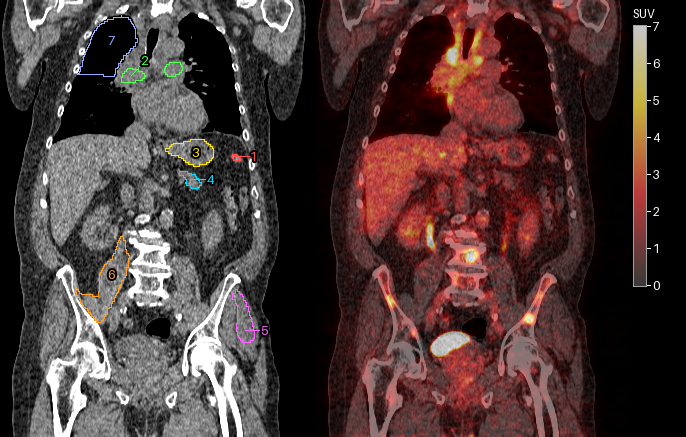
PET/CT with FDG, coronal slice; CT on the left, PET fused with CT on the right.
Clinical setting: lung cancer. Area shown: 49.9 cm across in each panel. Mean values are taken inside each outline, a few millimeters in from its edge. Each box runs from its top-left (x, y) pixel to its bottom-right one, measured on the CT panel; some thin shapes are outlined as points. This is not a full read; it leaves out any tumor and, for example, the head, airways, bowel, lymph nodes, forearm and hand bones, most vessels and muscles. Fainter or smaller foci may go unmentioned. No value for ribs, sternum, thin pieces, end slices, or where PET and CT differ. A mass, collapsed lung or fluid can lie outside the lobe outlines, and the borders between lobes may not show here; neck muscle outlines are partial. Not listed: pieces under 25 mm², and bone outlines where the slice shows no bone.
The plane lies in the middle of the trunk.
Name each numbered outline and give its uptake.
1: spleen
2: pulmonary artery, SUVmean 2.1 away from the focus
3: stomach, SUVmean 1.6
4: pancreas, SUVmean 1.1
5: left gluteus medius, SUVmean 0.6
6: right iliopsoas, SUVmean 0.7
7: right upper lobe, SUVmean 0.5
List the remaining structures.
Urinary bladder: (115, 334) to (164, 359); peak above SUV 7, the top of the scale
Left kidney: (202, 210) to (221, 248); SUVmean 2.2
Right kidney: (80, 204) to (117, 248); SUVmean 2.6
Liver: (48, 133) to (150, 245); SUVmean 2.5
Left lower lobe: (204, 126) to (240, 134)
Right lower lobe: (53, 90) to (132, 140); SUVmean 0.5
Right middle lobe: (72, 75) to (126, 104); SUVmean 0.7
Left upper lobe: (179, 15) to (240, 130); SUVmean 0.5
Myocardium: (169, 94) to (205, 132); SUVmean 1.0
Left atrium: (135, 84) to (177, 125); SUVmean 1.9
Left ventricle: (171, 101) to (193, 125); SUVmean 1.6
Aorta: (163, 39) to (184, 53) and (159, 208) to (172, 228); SUVmean 2.0
Left iliac artery: (178, 306) to (185, 335)
Right iliac artery: (108, 306) to (115, 320)
Left iliac vein: (165, 293) to (177, 310) and (176, 323) to (180, 333); SUVmean 1.4
Right iliac vein: outline (124, 291) (128, 293) (128, 299) (118, 309) (118, 323) (115, 329) (110, 329) (110, 321) (115, 314) (118, 298); SUVmean 1.7
Inferior vena cava: (122, 122) to (150, 153) and (140, 184) to (153, 213); SUVmean 1.7
Portal and splenic vein: (108, 167) to (142, 175) and (178, 176) to (184, 183)
Right gluteus medius: (39, 279) to (64, 359); SUVmean 0.7
Left gluteus minimus: (220, 298) to (237, 348); SUVmean 0.7
Right gluteus minimus: (56, 294) to (76, 353); SUVmean 0.8
Left iliopsoas: (173, 257) to (223, 327); SUVmean 0.7
Left ilium and acetabulum: outline (229, 272) (233, 272) (239, 278) (239, 282) (236, 282) (226, 294) (221, 308) (217, 324) (217, 337) (220, 341) (220, 346) (207, 344) (198, 348) (192, 354) (192, 357) (187, 360) (188, 370) (185, 376) (182, 372) (182, 362) (186, 341) (194, 328) (210, 314) (211, 309) (217, 303) (224, 288) (224, 279); SUVmean 0.9 away from the focus
Left inferior pubic (ischiopubic) ramus and ischium: (166, 392) to (176, 408); SUVmean 1.2
Left acetabulum and ischium: (191, 368) to (199, 376)
Right ilium and acetabulum: outline (65, 264) (68, 264) (71, 268) (72, 288) (76, 299) (89, 313) (100, 330) (109, 369) (106, 380) (91, 376) (91, 371) (96, 367) (97, 360) (90, 350) (79, 350) (78, 352) (72, 350) (72, 345) (77, 335) (77, 319) (65, 290) (65, 285) (62, 279) (56, 275) (58, 270); SUVmean 0.9 away from the focus
Right inferior pubic (ischiopubic) ramus and ischium: (116, 390) to (127, 404)
Sacrum: (136, 302) to (142, 305) and (149, 302) to (155, 305) and (158, 302) to (160, 305)
Left femur: (191, 343) to (242, 436); SUVmean 0.7
Right femur: (46, 347) to (98, 436); SUVmean 0.7
Left humerus: (260, 0) to (291, 33); SUVmean 0.5
Right humerus: (23, 0) to (57, 31); SUVmean 0.4
Left scapula: (236, 0) to (256, 8); SUVmean 1.5
Right scapula: (56, 0) to (81, 10); SUVmean 1.3
Vertebrae (parts of five levels): (152, 0) to (172, 12) and (152, 9) to (165, 16) and (131, 231) to (134, 233) and (140, 231) to (159, 235) and (129, 238) to (168, 267) and (130, 270) to (169, 297); SUVmean 1.6 outside the focus
Right ribs: (116, 6) to (126, 14) and (94, 15) to (106, 23) and (84, 32) to (90, 38) and (79, 49) to (83, 55) and (73, 66) to (78, 72) and (65, 83) to (70, 91) and (58, 105) to (62, 117) and (46, 137) to (50, 147) and (43, 173) to (46, 183) and (40, 199) to (46, 207)
Left ribs: (197, 13) to (207, 20) and (216, 28) to (224, 33) and (229, 47) to (234, 53) and (232, 64) to (237, 70) and (235, 83) to (239, 91) and (239, 105) to (243, 113) and (243, 129) to (248, 140) and (249, 159) to (253, 170) and (251, 186) to (257, 198) and (254, 210) to (259, 217)
Increased uptake in or close to the urinary bladder lies at (114, 332) to (153, 355); peak above SUV 7, the top of the scale. Increased uptake in or close to the right kidney lies at (110, 221) to (118, 248); peak above SUV 7, the top of the scale.
A focus of increased uptake lies in the spine, at (147, 249) to (160, 262); peak above SUV 7, the top of the scale. An area of increased uptake lies in the chest, near the midline, next to the right upper lobe and the pulmonary artery, covering (129, 32) to (166, 74); peak above SUV 7, the top of the scale. Focal uptake in the left ilium, at (208, 313) to (217, 322): peak above SUV 7, the top of the scale. There is a focus of increased uptake in the right ilium (peak SUV 6.2 in this picture), at (71, 294) to (77, 305). A focus of increased uptake lies in the chest, near the midline, next to the aorta, at (155, 30) to (165, 52); peak SUV 5.9 in this picture. There is a focus of increased uptake in the chest, right of the midline, next to the left atrium and the right lower lobe (peak SUV 5.6 in this picture), at (129, 90) to (135, 102).